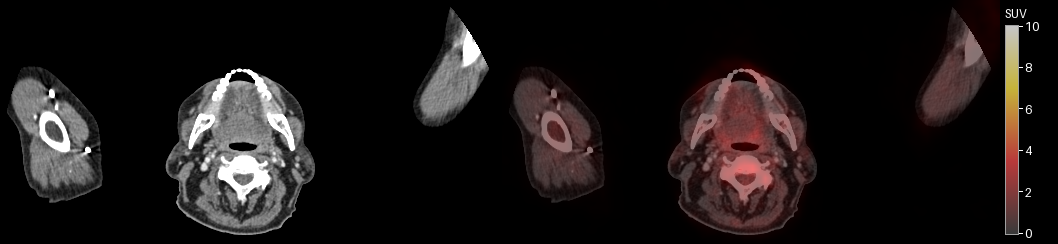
[18F]FDG PET/CT, axial view; left: CT; right: fused PET/CT.
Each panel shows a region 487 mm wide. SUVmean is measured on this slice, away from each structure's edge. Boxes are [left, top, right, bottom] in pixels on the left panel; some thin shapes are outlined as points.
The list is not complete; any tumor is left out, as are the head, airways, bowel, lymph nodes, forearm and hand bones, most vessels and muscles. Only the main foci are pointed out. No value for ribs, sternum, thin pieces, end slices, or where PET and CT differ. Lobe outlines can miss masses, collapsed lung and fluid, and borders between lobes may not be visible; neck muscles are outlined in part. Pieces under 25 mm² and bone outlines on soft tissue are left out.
Level of the upper cervical spine.
The left humerus is at [463, 36, 478, 66], SUVmean 0.7. Right humerus, [39, 110, 69, 152], SUVmean 1.1. Cervical vertebra, [219, 156, 269, 202], SUVmean 2.6.